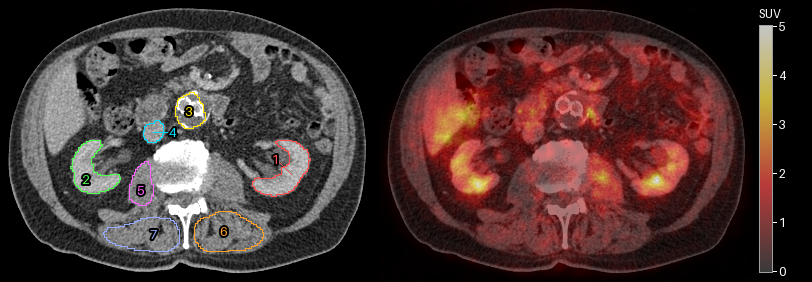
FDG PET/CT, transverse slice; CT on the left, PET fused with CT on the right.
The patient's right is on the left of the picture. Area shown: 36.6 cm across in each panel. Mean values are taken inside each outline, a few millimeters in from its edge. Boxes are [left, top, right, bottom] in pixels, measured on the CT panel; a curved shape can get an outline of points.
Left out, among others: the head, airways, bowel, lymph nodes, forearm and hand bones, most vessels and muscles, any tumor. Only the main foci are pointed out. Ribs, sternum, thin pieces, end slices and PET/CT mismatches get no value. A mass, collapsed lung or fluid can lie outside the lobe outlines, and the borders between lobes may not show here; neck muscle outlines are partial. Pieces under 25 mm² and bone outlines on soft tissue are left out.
The slice passes through the abdomen.
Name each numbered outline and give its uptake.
1: left kidney, SUVmean 2.4
2: right kidney, SUVmean 2.7
3: aorta, SUVmean 1.1
4: inferior vena cava, SUVmean 1.6
5: right psoas, SUVmean 0.6
6: left deep back muscles, SUVmean 0.7
7: right deep back muscles, SUVmean 0.9
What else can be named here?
Liver: [43, 63, 83, 154]; SUVmean 1.9
Pancreas: [166, 80, 179, 88]
Left psoas: [212, 155, 243, 200]; SUVmean 2.2
Vertebrae (parts of two levels): [154, 140, 208, 171] and [164, 186, 188, 191] and [198, 197, 208, 213] and outline 192,204 197,204 199,213 194,213 190,217 188,246 184,248 183,223 177,214 169,211 169,206 185,209; SUVmean 0.9
On PET there is increased uptake at [273, 176, 280, 183], in or next to the left kidney (peak above SUV 5, the top of the scale). Increased uptake in or close to the right kidney lies at [96, 181, 101, 187]; peak SUV 4.6 in this picture.